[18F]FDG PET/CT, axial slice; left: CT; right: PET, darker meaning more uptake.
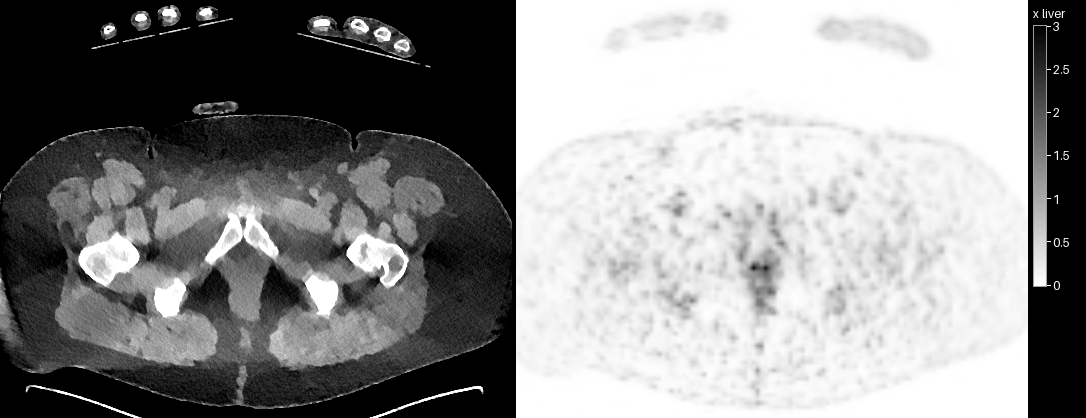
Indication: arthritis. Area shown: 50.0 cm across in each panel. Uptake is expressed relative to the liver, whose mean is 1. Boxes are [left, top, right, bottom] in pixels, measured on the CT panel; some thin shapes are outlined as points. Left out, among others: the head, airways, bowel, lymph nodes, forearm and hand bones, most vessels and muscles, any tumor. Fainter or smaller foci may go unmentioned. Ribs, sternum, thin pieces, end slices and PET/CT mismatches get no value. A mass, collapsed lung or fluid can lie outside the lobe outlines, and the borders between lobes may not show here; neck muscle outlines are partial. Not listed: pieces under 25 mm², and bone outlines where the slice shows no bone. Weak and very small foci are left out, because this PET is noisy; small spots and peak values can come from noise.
Pelvis.
| Structure | Location | Uptake |
|---|---|---|
| left gluteus maximus | [274, 275, 422, 363] | mean uptake 0.2 times the liver's |
| right gluteus maximus | [66, 281, 211, 362] | mean uptake 0.2 times the liver's |
| left iliopsoas | [341, 203, 368, 229] | mean uptake 0.3 times the liver's |
| right iliopsoas | [126, 210, 145, 237] | mean uptake 0.4 times the liver's |
| left pubic bone | [244, 212, 278, 261] | mean uptake 0.8 times the liver's |
| left ischium | [305, 275, 337, 314] | mean uptake 0.6 times the liver's |
| right pubic bone | outline 229,214 235,214 240,223 240,241 219,256 214,264 201,267 202,260 226,227 | mean uptake 0.7 times the liver's |
| right ischium | [153, 279, 185, 319] | mean uptake 0.7 times the liver's |
| left femur | [347, 232, 409, 287] | mean uptake 0.4 times the liver's |
| right femur | [80, 234, 139, 285] | mean uptake 0.5 times the liver's |
There is increased uptake at [246, 265, 252, 271] and [235, 265, 242, 269] (brightest of these: peak uptake 2.8 times the liver's mean).